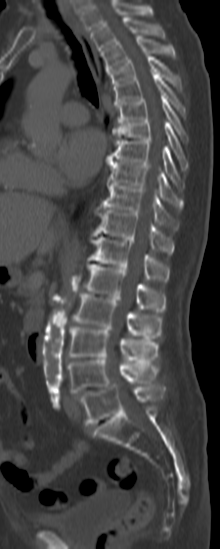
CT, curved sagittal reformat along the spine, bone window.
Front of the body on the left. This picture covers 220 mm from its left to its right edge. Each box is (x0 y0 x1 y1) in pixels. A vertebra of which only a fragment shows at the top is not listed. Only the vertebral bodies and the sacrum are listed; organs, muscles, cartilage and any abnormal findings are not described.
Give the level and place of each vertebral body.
Vertebral bodies, top to bottom:
C7: (73 0 89 9) (only partly shown)
T1: (82 9 102 27)
T2: (93 27 113 46)
T3: (104 44 125 65)
T4: (111 64 134 81)
T5: (114 81 141 101)
T6: (120 102 147 122)
T7: (118 123 150 139)
T8: (115 141 148 161)
T9: (112 164 147 185)
T10: (107 185 142 212)
T11: (103 213 137 237)
T12: (95 237 130 266)
L1: (88 264 122 296)
L2: (76 294 114 325)
L3: (70 327 108 356)
L4: (69 360 107 389)
L5: (83 388 119 422)
Sacrum and coccyx: (92 408 189 539)